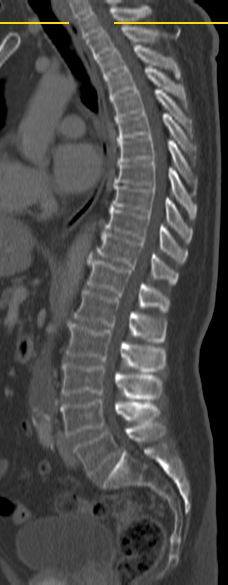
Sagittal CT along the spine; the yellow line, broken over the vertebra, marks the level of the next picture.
The line runs through the body of T1.
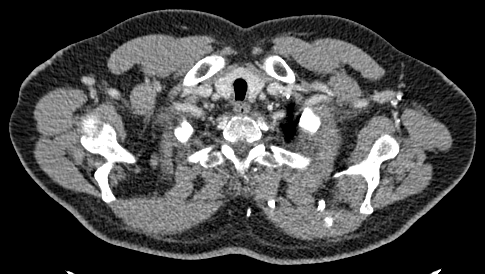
Axial CT, soft-tissue window.
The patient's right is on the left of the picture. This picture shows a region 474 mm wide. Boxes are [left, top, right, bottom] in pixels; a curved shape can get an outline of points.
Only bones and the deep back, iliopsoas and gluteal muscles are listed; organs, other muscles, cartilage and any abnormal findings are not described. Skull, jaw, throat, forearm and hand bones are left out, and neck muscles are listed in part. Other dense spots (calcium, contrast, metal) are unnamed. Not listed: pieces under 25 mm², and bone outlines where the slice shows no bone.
On this slice:
- T1: [223, 118, 260, 141] and [223, 150, 257, 175]
- Part of T2: [251, 145, 280, 166] and [201, 152, 222, 166] and [221, 145, 231, 149]
- Left rib 1: [300, 110, 319, 132] and [261, 122, 268, 130]
- Left rib 2: [270, 146, 308, 168]
- Right rib 1: [175, 122, 192, 141]
- Right rib 2: [189, 147, 211, 161]
- Left clavicle: [264, 56, 294, 83]
- Right clavicle: [183, 56, 223, 88]
- Right humerus: [81, 115, 102, 145]
- Left scapula: outline 382,134 391,136 399,149 395,156 379,165 378,183 370,196 372,210 363,213 360,209 368,184 363,176 345,172 367,156
- Right scapula: outline 102,123 113,129 118,144 134,158 128,162 116,161 110,168 107,175 113,196 110,201 103,199 95,178 104,158 84,146 85,137
- Left paraspinal muscles: [248, 167, 279, 197]
- Right paraspinal muscles: [203, 162, 236, 195]